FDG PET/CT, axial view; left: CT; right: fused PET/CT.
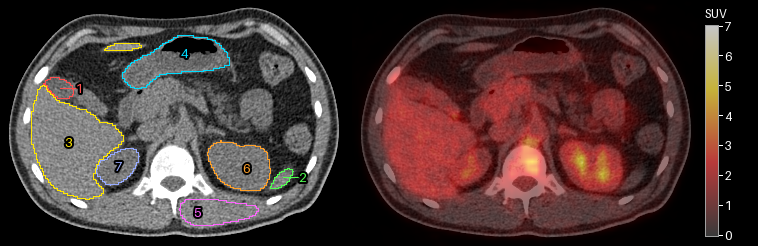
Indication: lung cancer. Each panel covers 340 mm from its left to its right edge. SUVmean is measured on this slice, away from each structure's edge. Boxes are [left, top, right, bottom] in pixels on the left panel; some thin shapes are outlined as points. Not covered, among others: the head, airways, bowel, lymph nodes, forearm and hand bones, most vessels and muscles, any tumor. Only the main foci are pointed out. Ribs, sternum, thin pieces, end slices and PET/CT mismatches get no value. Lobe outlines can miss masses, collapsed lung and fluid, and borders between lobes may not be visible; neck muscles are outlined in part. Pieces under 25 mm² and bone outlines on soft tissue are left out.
The slice passes through the abdomen.
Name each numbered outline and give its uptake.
1: gallbladder, SUVmean 1.6
2: spleen
3: liver, SUVmean 2.2
4: stomach, SUVmean 1.0
5: left deep back muscles, SUVmean 0.6
6: left kidney, SUVmean 3.0
7: right kidney, SUVmean 2.4
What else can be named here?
Left adrenal gland: [205, 125, 224, 134]
Pancreas: [136, 77, 184, 119] and [213, 95, 235, 128] and [188, 86, 203, 98]; SUVmean 2.1
Aorta: [174, 120, 195, 141]; SUVmean 1.9
Inferior vena cava: [137, 120, 161, 139]; SUVmean 1.7
Portal and splenic vein: [180, 94, 207, 113]
Right deep back muscles: [96, 199, 169, 225]; SUVmean 0.6
Vertebra: [151, 147, 193, 213]; SUVmean 3.0
Right ribs: [36, 68, 46, 82] and [23, 108, 29, 122] and [33, 163, 42, 181] and [133, 178, 150, 194] and [71, 199, 86, 207]
Left ribs: [305, 66, 315, 81] and [316, 102, 320, 114] and [305, 157, 315, 173] and [194, 176, 212, 193] and [268, 196, 281, 202]
On PET there is increased uptake at [223, 154, 232, 171] and [246, 167, 254, 179], in or next to the left kidney (brightest of these: peak SUV 5.3 in this picture).